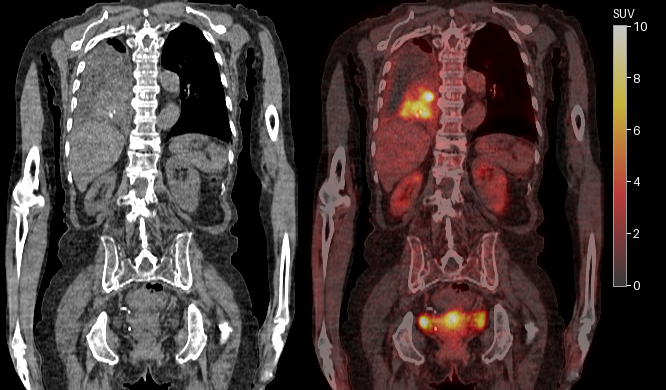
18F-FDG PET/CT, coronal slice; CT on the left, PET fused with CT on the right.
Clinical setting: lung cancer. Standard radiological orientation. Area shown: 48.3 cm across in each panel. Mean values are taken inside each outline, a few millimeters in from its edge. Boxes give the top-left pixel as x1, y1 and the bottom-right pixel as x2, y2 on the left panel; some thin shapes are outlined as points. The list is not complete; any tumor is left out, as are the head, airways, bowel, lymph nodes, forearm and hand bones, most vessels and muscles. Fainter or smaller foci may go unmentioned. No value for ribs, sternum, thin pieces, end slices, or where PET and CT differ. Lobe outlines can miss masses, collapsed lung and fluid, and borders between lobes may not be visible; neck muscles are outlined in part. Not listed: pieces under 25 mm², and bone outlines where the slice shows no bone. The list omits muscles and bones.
The plane lies in the back part of the trunk.
Anatomy and uptake:
Left kidney: x1=165 y1=156 x2=199 y2=211; SUVmean 2.1
Right kidney: x1=84 y1=171 x2=116 y2=213; SUVmean 2.8
Liver: x1=70 y1=122 x2=122 y2=190; SUVmean 2.0
Left lower lobe: x1=161 y1=24 x2=230 y2=140; SUVmean 0.5
Left upper lobe: outline 184,24 199,30 211,49 216,65 204,61 196,53 191,34; SUVmean 0.6
Right upper lobe: x1=107 y1=39 x2=124 y2=51
Spleen: x1=168 y1=133 x2=226 y2=171; SUVmean 1.6
Aorta: x1=156 y1=103 x2=179 y2=128 and x1=160 y1=71 x2=179 y2=93; SUVmean 1.8
Increased uptake in or close to the right kidney lies at x1=109 y1=176 x2=112 y2=179; peak SUV 4.3 in this picture.
An area of increased uptake lies in the chest, right of the midline, covering x1=92 y1=84 x2=132 y2=121; peak above SUV 10, the top of the scale.
There is also increased uptake at x1=112 y1=309 x2=179 y2=333 (peak above SUV 10, the top of the scale).